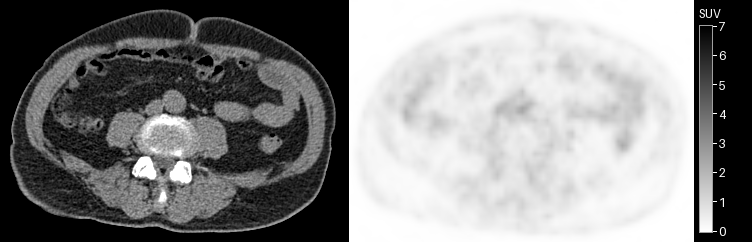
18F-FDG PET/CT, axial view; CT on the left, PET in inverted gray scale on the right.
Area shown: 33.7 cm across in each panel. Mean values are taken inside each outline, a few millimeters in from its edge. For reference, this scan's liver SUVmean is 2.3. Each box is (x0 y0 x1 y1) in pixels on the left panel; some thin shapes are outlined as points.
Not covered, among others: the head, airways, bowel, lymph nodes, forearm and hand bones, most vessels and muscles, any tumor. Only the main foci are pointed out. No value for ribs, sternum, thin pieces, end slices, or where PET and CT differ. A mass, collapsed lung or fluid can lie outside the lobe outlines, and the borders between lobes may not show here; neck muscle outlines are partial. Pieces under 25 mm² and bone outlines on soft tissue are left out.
The slice passes through the abdomen.
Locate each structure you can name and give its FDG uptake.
Structures:
- Aorta: (164 91 186 111); SUVmean about 1.6, below the liver
- Inferior vena cava: (145 100 163 114)
- Left deep back muscles: (168 177 232 220); SUVmean about 0.8
- Right deep back muscles: (91 171 153 214); SUVmean about 0.8
- Left psoas: (196 117 224 156); SUVmean about 0.9
- Right psoas: (108 112 140 148); SUVmean about 0.8
- Vertebrae (parts of two levels): (159 118 172 122) and (171 151 180 156) and (133 157 150 174) and (174 160 190 182) and (139 165 155 177) and (170 169 184 180) and (161 192 166 200)